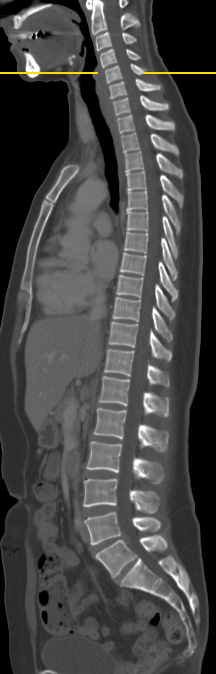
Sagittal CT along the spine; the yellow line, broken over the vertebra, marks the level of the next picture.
The slice is at C5.
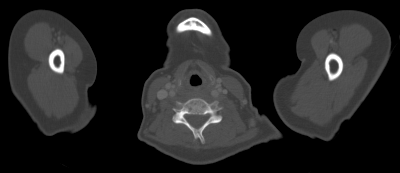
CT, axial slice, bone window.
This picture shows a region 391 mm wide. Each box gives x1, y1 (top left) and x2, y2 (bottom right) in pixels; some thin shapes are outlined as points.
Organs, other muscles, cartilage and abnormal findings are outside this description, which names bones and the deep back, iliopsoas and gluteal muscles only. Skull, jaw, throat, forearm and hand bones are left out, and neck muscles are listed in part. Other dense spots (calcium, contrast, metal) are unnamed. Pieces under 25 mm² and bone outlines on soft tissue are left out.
[{"structure": "C5", "location": "x1=172 y1=99 x2=222 y2=143"}, {"structure": "left humerus", "location": "x1=325 y1=51 x2=343 y2=80"}, {"structure": "right humerus", "location": "x1=48 y1=48 x2=64 y2=73"}, {"structure": "left paraspinal muscles (part)", "location": "x1=206 y1=128 x2=221 y2=141"}]